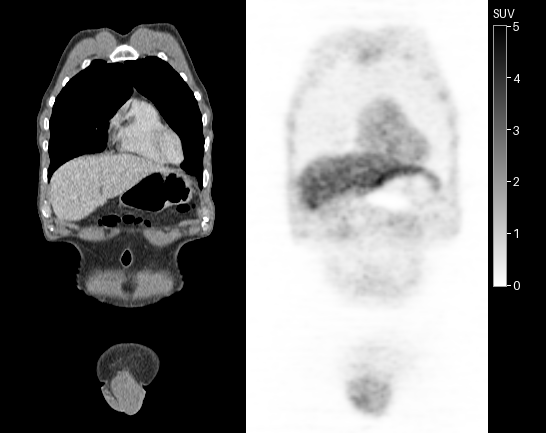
PET/CT with FDG, coronal reformat; CT on the left, PET in inverted gray scale on the right.
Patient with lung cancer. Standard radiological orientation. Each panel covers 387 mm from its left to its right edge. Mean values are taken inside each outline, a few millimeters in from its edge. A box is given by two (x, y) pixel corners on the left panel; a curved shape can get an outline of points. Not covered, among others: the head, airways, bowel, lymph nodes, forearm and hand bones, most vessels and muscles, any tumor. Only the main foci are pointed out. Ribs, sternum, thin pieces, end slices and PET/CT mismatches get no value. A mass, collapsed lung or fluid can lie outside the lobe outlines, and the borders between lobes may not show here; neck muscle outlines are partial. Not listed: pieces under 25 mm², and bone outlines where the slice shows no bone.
The plane lies in the front part of the trunk.
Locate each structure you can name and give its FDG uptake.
[{"structure": "liver", "location": "(50, 154)-(166, 220)", "uptake": "mean SUV 2.5"}, {"structure": "lower lobe of the left lung", "location": "outline (189, 167) (201, 167) (201, 186) (195, 172) (191, 170) (185, 170)"}, {"structure": "lower lobe of the right lung", "location": "outline (62, 150) (78, 150) (83, 153) (64, 160) (48, 177) (50, 157)"}, {"structure": "middle lobe of the right lung", "location": "(48, 103)-(113, 156)", "uptake": "mean SUV 0.3"}, {"structure": "upper lobe of the left lung", "location": "(125, 58)-(204, 168)", "uptake": "mean SUV 0.3"}, {"structure": "upper lobe of the right lung", "location": "(55, 62)-(131, 111)", "uptake": "mean SUV 0.3"}, {"structure": "heart muscle", "location": "(153, 126)-(185, 164)", "uptake": "mean SUV 1.4"}, {"structure": "right atrium", "location": "(108, 111)-(120, 128)", "uptake": "mean SUV 1.0"}, {"structure": "left ventricle", "location": "(163, 135)-(180, 160)", "uptake": "mean SUV 1.6"}, {"structure": "right ventricle", "location": "(117, 101)-(165, 162)", "uptake": "mean SUV 1.7"}, {"structure": "sternum", "location": "(111, 45)-(136, 61)"}, {"structure": "right ribs", "location": "(82, 60)-(89, 68) and (62, 79)-(68, 85) and (49, 97)-(54, 106) and (45, 118)-(48, 128) and (43, 141)-(47, 149) and (43, 169)-(46, 181)"}, {"structure": "left ribs", "location": "(158, 52)-(166, 61) and (180, 73)-(185, 80) and (194, 92)-(199, 100) and (202, 114)-(206, 125) and (205, 137)-(208, 149) and (202, 171)-(207, 185)"}]